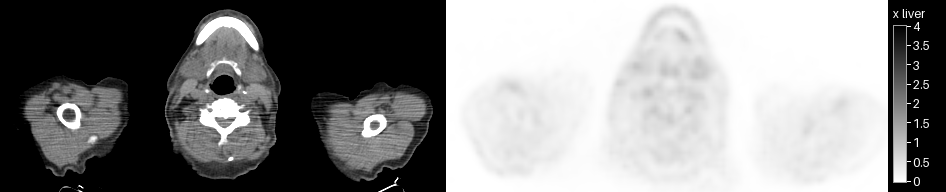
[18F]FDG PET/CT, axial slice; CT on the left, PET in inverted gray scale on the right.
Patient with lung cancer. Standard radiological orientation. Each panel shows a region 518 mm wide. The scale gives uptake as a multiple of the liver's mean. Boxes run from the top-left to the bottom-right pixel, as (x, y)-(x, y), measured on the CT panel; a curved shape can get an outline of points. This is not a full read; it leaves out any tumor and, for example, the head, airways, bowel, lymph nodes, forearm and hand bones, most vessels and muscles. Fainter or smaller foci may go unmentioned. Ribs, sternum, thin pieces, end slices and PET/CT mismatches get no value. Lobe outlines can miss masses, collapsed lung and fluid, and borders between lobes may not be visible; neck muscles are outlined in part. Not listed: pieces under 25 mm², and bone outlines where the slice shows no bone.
Level of the middle cervical spine.
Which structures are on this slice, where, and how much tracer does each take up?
The left deep back muscles (part) are at (230, 138)-(243, 152). The right deep back muscles (part) are at (198, 141)-(209, 150). Left humerus (363, 114)-(386, 136): mean uptake 0.3 times the liver's. Right humerus, (57, 103)-(80, 128), mean uptake 0.3 times the liver's. Cervical vertebrae (parts of two levels) at (217, 99)-(230, 104) and (200, 101)-(248, 144).